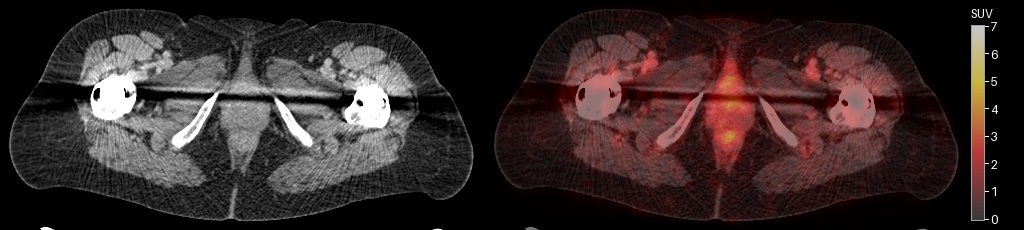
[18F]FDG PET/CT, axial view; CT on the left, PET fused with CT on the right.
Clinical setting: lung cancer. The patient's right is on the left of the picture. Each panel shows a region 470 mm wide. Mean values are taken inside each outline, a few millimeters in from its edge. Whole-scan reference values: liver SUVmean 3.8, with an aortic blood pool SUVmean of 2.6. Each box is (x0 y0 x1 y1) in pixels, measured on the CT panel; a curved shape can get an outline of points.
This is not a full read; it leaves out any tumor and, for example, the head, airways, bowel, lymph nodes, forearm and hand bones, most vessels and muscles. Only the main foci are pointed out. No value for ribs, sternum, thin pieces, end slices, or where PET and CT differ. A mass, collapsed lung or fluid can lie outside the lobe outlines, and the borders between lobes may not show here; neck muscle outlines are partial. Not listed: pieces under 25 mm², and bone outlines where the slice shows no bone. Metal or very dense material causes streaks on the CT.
Pelvic level.
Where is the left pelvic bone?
Outline 276,99 284,103 298,126 308,134 311,139 310,146 306,146 292,135 277,107.
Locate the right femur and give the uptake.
At (91 75 135 119); mean SUV 1.0.
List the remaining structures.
Left gluteus maximus: (272 137 395 192); mean SUV 0.7
Right gluteus maximus: (91 128 199 184); mean SUV 0.8
Right pelvic bone: outline 216,93 210,112 195,136 181,147 174,146 172,137 184,130 196,118 203,103; mean SUV 1.3
Left femur: (345 86 390 127); mean SUV 1.2